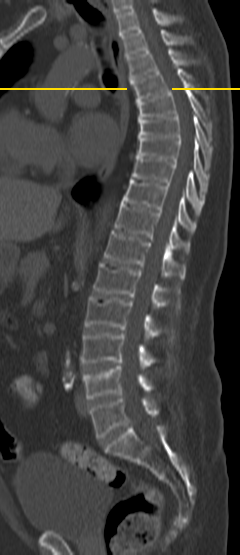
Sagittal CT along the spine; the yellow line, broken over the vertebra, marks the level of the next picture.
The slice is at T5.
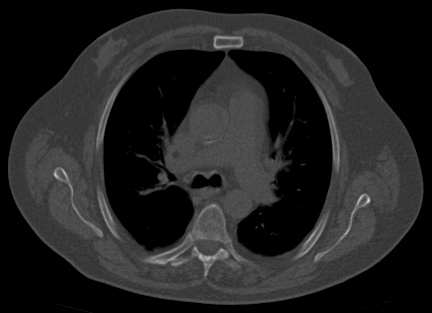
Transverse CT slice, bone window.
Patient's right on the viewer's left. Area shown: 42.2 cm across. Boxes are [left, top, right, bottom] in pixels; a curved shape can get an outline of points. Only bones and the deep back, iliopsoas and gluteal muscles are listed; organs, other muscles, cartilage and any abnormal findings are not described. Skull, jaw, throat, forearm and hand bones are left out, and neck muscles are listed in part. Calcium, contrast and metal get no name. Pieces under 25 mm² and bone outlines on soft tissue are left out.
[{"structure": "T5 vertebra", "location": "[193, 204, 227, 241] and [201, 258, 212, 275]"}, {"structure": "part of T6", "location": "[191, 247, 227, 258] and [171, 258, 187, 264] and [227, 261, 238, 266]"}, {"structure": "left 4th rib", "location": "outline 318,88 331,110 337,133 338,170 333,163 332,131"}, {"structure": "left 5th rib", "location": "outline 324,216 326,216 326,221 317,240 303,255 295,260 293,258 298,254 302,244 312,235"}, {"structure": "left 6th rib", "location": "[225, 239, 246, 262]"}, {"structure": "right 4th rib", "location": "outline 125,76 110,105 109,114 104,124 103,138 100,146 96,149 99,124 105,107 114,88 121,83"}, {"structure": "right 5th rib", "location": "[99, 191, 120, 238]"}, {"structure": "right 6th rib", "location": "outline 188,234 192,239 191,245 170,261 155,263 145,260 176,248"}, {"structure": "sternum", "location": "[213, 35, 242, 48]"}, {"structure": "left scapula", "location": "outline 362,194 368,195 369,202 355,211 348,232 336,245 315,261 315,256 318,253 331,247 345,232 355,204"}, {"structure": "right scapula", "location": "outline 58,167 62,168 68,176 73,192 72,200 78,212 85,220 98,228 101,235 84,222 73,208 69,186 54,176 54,170"}, {"structure": "left deep back muscles", "location": "[211, 264, 252, 284]"}, {"structure": "right deep back muscles", "location": "[161, 261, 201, 281]"}]